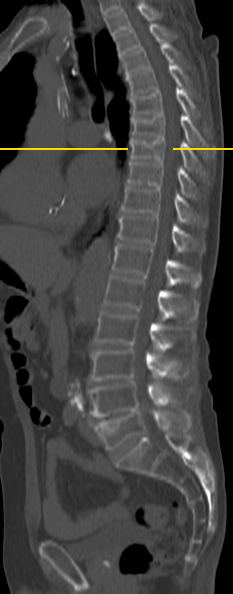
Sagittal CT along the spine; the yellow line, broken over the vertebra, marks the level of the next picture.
The slice is at T8.
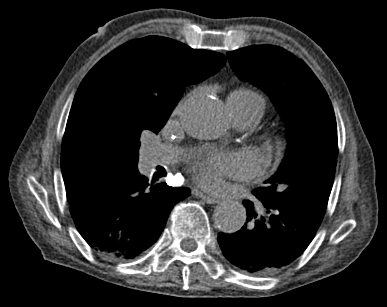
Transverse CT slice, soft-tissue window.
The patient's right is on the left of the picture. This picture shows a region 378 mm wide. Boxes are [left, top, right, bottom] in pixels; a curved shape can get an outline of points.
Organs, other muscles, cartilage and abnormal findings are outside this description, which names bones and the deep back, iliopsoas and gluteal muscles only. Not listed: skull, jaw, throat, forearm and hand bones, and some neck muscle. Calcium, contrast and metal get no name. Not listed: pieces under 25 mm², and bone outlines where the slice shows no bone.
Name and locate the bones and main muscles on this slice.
On this slice:
- Part of T7: [182, 266, 189, 289]
- T8 vertebra: [153, 203, 220, 278]
- Left 5th rib: [335, 108, 345, 152]
- Left 6th rib: [327, 179, 340, 215]
- Left 7th rib: [296, 233, 323, 269]
- Left 8th rib: [225, 270, 275, 289] and [219, 264, 224, 273]
- Right 5th rib: [58, 97, 72, 138]
- Right 6th rib: [55, 171, 66, 213]
- Right 7th rib: [70, 228, 94, 262]
- Right 8th rib: outline 166,230 168,242 158,253 148,273 121,272 118,269 119,265 146,256
- Sternum: [193, 30, 232, 49]
- Left scapula: [331, 220, 355, 242]
- Right scapula: outline 30,177 33,177 45,189 48,207 56,218 58,226 50,220 30,189 28,184
- Left deep back muscles: [192, 266, 221, 287]
- Right deep back muscles: [150, 265, 180, 284]